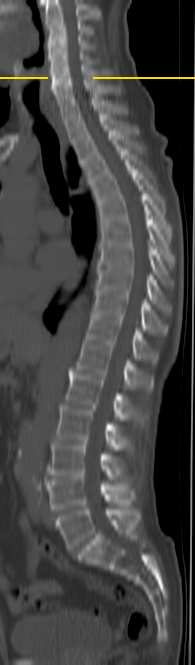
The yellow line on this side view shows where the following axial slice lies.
Level: C6.
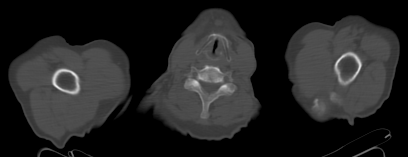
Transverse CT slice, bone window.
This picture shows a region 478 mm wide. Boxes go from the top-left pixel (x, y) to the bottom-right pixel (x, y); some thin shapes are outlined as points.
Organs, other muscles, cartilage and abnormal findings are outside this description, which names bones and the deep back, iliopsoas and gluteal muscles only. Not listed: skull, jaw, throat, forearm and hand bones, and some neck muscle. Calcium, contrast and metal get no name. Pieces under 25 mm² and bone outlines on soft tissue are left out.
The C6 vertebra is at (186, 66) to (231, 82) and outline (185, 84) (198, 84) (208, 95) (219, 89) (232, 92) (214, 99) (208, 105) (208, 115) (201, 117) (203, 106) (200, 94) (187, 89). Part of C7 at (220, 83) to (235, 91) and (185, 79) to (198, 84). Left clavicle: (315, 101) to (322, 107). The left humerus is at (334, 51) to (361, 85). Right humerus at (51, 68) to (79, 95). Left paraspinal muscles (part): (213, 101) to (232, 119). The right paraspinal muscles (part) are at (179, 96) to (197, 114).